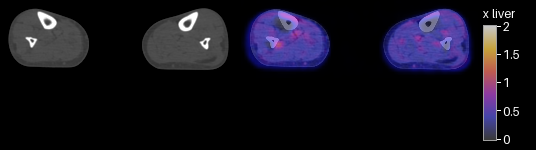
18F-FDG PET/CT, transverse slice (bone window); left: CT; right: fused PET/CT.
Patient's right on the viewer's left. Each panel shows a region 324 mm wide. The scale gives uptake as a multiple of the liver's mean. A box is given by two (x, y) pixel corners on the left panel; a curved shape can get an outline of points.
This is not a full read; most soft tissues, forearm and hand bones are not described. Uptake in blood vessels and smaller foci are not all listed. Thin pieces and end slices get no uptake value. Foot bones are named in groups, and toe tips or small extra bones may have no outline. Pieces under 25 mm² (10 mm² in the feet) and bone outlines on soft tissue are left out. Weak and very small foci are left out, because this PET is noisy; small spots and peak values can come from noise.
Lower legs.
Left fibula at (200, 37)-(209, 49). Right fibula: (26, 36)-(36, 47). The left tibia is at (178, 11)-(198, 32), mean uptake 0.2 times the liver's. Right tibia (37, 11)-(56, 30): mean uptake 0.4 times the liver's.